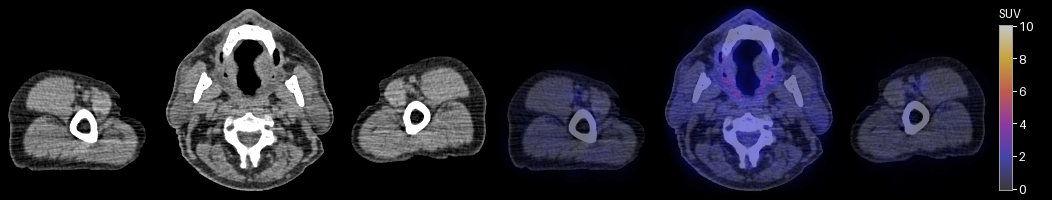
PET/CT with FDG, axial view; CT on the left, PET fused with CT on the right.
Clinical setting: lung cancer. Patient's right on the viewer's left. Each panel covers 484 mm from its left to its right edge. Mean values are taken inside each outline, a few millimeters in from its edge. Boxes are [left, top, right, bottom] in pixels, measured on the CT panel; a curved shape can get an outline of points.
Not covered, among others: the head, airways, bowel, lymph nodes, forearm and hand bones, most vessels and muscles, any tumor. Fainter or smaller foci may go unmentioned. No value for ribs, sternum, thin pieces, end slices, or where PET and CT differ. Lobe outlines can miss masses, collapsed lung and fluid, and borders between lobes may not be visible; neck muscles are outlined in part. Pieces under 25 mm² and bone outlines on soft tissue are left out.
Level of the upper cervical spine.
Structures:
- Left humerus: [404, 101, 429, 134]; SUVmean about 0.6
- Right humerus: [70, 109, 97, 143]; SUVmean about 0.5
- Cervical vertebra: [223, 113, 272, 168]; SUVmean about 1.9